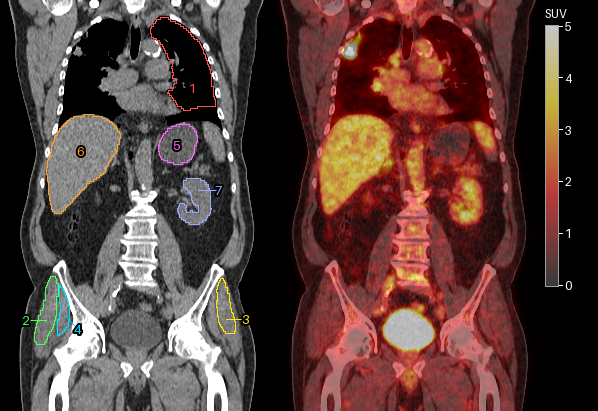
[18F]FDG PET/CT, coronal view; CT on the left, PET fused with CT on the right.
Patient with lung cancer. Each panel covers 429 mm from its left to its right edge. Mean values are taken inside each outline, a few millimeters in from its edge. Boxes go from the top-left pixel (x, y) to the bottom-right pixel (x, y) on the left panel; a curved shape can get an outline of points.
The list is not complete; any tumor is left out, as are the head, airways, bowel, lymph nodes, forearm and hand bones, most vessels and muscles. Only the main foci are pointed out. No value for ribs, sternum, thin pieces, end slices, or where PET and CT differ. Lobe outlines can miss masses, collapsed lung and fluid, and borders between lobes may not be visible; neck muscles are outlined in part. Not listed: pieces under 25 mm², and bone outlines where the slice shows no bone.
The plane lies in the middle of the trunk.
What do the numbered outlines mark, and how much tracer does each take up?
1: left upper lobe, SUVmean 0.9
2: right gluteus medius, SUVmean 0.9
3: left gluteus medius, SUVmean 0.9
4: right gluteus minimus, SUVmean 1.1
5: stomach, SUVmean 0.8
6: liver, SUVmean 3.2
7: left kidney, SUVmean 3.0
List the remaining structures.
Left adrenal gland: (162, 167) to (167, 174)
Right adrenal gland: (110, 154) to (119, 166)
Urinary bladder: (110, 312) to (161, 348); peak above SUV 5, the top of the scale
Right kidney: (94, 193) to (100, 202)
Left lower lobe: (167, 107) to (221, 128); SUVmean 0.9
Right lower lobe: (59, 96) to (120, 125); SUVmean 1.0
Right middle lobe: (63, 84) to (108, 100); SUVmean 1.0
Right upper lobe: (65, 19) to (126, 87); SUVmean 1.0
Pancreas: (198, 167) to (208, 175)
Spleen: (201, 122) to (224, 160); SUVmean 2.5
Myocardium: (164, 103) to (173, 112)
Left atrium: (118, 84) to (159, 110); SUVmean 2.3
Aorta: (134, 137) to (152, 189) and (142, 39) to (159, 53); SUVmean 2.7
Left iliac artery: (167, 302) to (171, 311) and (165, 293) to (168, 299)
Right iliac artery: (108, 289) to (117, 311)
Left iliac vein: (147, 285) to (160, 294)
Left external iliac vein: (163, 306) to (171, 318)
Right iliac vein: (109, 274) to (121, 292) and (100, 297) to (108, 316); SUVmean 2.3
Portal and splenic vein: (193, 161) to (197, 168)
Pulmonary artery: (108, 69) to (135, 87) and (147, 60) to (167, 78); SUVmean 2.2
Left gluteus minimus: (205, 291) to (219, 337); SUVmean 1.1
Left iliopsoas: outline (162, 218) (166, 221) (178, 248) (183, 288) (197, 287) (204, 274) (209, 272) (205, 288) (180, 316) (174, 314) (171, 300) (168, 296) (167, 285) (160, 267) (158, 223) and (204, 370) to (206, 374); SUVmean 0.9
Right iliopsoas: outline (116, 220) (121, 221) (122, 229) (116, 269) (100, 302) (97, 314) (92, 314) (74, 294) (69, 280) (75, 285) (88, 285) (91, 287) (94, 284) (104, 240); SUVmean 0.9
Left ilium and acetabulum: outline (212, 263) (219, 266) (222, 273) (211, 287) (206, 303) (200, 313) (200, 329) (197, 331) (184, 331) (176, 339) (172, 340) (171, 350) (168, 350) (167, 332) (170, 325) (192, 307) (195, 300) (206, 288); SUVmean 1.5
Left pubic bone: (141, 360) to (152, 376); SUVmean 1.4
Right ilium and acetabulum: outline (61, 259) (64, 261) (65, 277) (70, 290) (102, 327) (103, 342) (105, 343) (103, 352) (102, 343) (96, 341) (88, 333) (78, 333) (76, 335) (71, 331) (73, 313) (71, 312) (64, 287) (59, 279) (59, 274) (53, 269); SUVmean 1.5
Right pubic bone: (120, 362) to (131, 376)
Left clavicle: (172, 0) to (180, 7)
Right clavicle: (90, 0) to (97, 8)
Left femur: (175, 330) to (227, 410); SUVmean 0.9
Right femur: (48, 330) to (98, 410); SUVmean 0.9
Left humerus: (206, 0) to (219, 7)
Right humerus: (42, 0) to (71, 16); SUVmean 0.7
Vertebrae (parts of five levels): (124, 0) to (145, 10) and (126, 197) to (153, 215) and (124, 220) to (155, 237) and (122, 240) to (156, 262) and (118, 263) to (155, 284); SUVmean 2.2
Right ribs: (92, 17) to (100, 23) and (73, 32) to (81, 38) and (66, 47) to (70, 53) and (62, 58) to (67, 67) and (59, 71) to (64, 80) and (59, 86) to (63, 95) and (57, 103) to (61, 113) and (52, 124) to (56, 134) and (45, 146) to (49, 155) and (40, 178) to (42, 187)
Left ribs: (169, 15) to (180, 22) and (191, 28) to (199, 35) and (203, 43) to (208, 50) and (208, 56) to (213, 63) and (212, 71) to (216, 80) and (214, 88) to (219, 97) and (217, 109) to (223, 119) and (223, 129) to (227, 138) and (228, 152) to (231, 160) and (231, 182) to (234, 190)
There is a focus of increased uptake in the chest, right of the midline, next to the right upper lobe and a right rib (peak above SUV 5, the top of the scale), at (71, 41) to (83, 57).